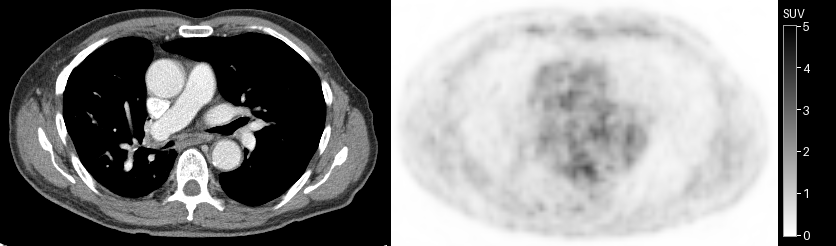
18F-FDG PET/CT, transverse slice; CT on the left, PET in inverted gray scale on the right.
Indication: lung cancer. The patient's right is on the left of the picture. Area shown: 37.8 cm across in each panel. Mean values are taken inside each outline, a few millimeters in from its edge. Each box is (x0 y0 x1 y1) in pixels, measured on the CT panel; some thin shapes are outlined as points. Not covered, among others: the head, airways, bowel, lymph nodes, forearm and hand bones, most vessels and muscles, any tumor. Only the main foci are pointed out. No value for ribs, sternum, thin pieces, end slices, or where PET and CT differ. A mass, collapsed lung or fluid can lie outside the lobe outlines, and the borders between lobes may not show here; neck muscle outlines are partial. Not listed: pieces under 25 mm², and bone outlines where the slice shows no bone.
Thoracic level.
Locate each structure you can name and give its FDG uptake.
The left lower lobe is at (220 150 305 204), SUVmean about 0.4. Right lower lobe (72 130 176 196): SUVmean about 0.7. Right middle lobe at (64 93 76 136). Left upper lobe, (164 33 325 164), SUVmean about 0.4. Right upper lobe, (64 37 151 138), SUVmean about 0.5. Aorta, (146 59 183 96) and (212 139 240 170), SUVmean about 1.5. Pulmonary artery (151 63 214 139) and (244 133 254 145): SUVmean about 1.7. The left deep back muscles are at (195 205 231 222), SUVmean about 0.8. Right deep back muscles (148 202 185 219): SUVmean about 1.0. Left scapula: (304 148 347 192). The right scapula is at (38 129 74 182). The sternum is at (179 26 212 37). Vertebrae (parts of two levels), outline 188,150 197,151 205,160 207,192 222,200 222,210 207,201 188,204 180,199 169,199 164,202 178,190 178,160 and (186 205 194 219), SUVmean about 2.6. Right ribs: (63 39 105 76) and (57 73 66 93) and (57 114 65 144) and (72 157 97 192). The left ribs are at (266 28 310 61) and (321 83 331 104) and (318 126 330 153) and (275 171 308 209).